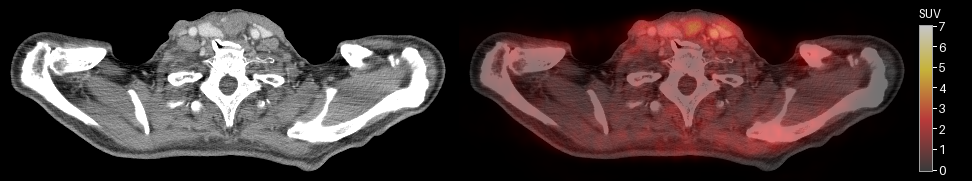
18F-FDG PET/CT, transverse slice; CT on the left, PET fused with CT on the right.
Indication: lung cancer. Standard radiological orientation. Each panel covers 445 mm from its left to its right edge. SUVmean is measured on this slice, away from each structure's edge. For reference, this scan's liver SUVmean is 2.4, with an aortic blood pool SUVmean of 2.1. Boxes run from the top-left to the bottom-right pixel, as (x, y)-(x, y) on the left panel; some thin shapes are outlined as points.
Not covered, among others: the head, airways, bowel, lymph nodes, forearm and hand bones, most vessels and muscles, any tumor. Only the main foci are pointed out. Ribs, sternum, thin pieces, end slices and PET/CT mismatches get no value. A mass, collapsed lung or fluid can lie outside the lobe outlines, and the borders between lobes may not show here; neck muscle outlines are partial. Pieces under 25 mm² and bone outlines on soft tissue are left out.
The slice passes through the thoracic inlet.
On this slice:
- Right lobe of the thyroid: (198, 23)-(215, 36)
- Left paraspinal muscles: (236, 100)-(260, 128); mean SUV 1.4
- Right paraspinal muscles: (195, 100)-(221, 130); mean SUV 1.4
- Left clavicle: (340, 43)-(375, 68) and (387, 56)-(394, 66); mean SUV 2.1
- Right clavicle: (51, 46)-(106, 72); mean SUV 0.9
- Left scapula: outline (408, 48) (417, 52) (425, 68) (426, 86) (417, 104) (377, 114) (336, 139) (309, 142) (290, 136) (289, 130) (297, 122) (312, 120) (302, 117) (303, 101) (309, 92) (314, 93) (322, 87) (334, 91) (334, 98) (342, 92) (333, 110) (329, 105) (325, 117) (327, 123) (336, 123) (362, 114) (396, 90) (406, 87) (408, 76) (402, 67) (395, 66) (395, 60); mean SUV 0.9
- Right scapula: outline (38, 43) (46, 44) (51, 50) (47, 74) (54, 87) (99, 127) (85, 123) (24, 84) (25, 59) and (130, 93)-(147, 133); mean SUV 0.9
- Vertebrae (parts of four levels): (216, 40)-(240, 47) and (205, 42)-(249, 72) and (261, 60)-(271, 62) and outline (212, 69) (221, 73) (218, 88) (225, 96) (231, 96) (238, 87) (238, 79) (233, 74) (241, 69) (248, 79) (263, 83) (260, 90) (247, 93) (235, 106) (231, 127) (225, 122) (218, 103) (199, 88) and (192, 102)-(198, 108); mean SUV 0.9
- Right rib: (170, 72)-(202, 85)
- Left rib: (260, 74)-(284, 85)
There is a focus of increased uptake in the lower neck, near the midline (SUV up to 3.6 here), at (231, 24)-(238, 30).